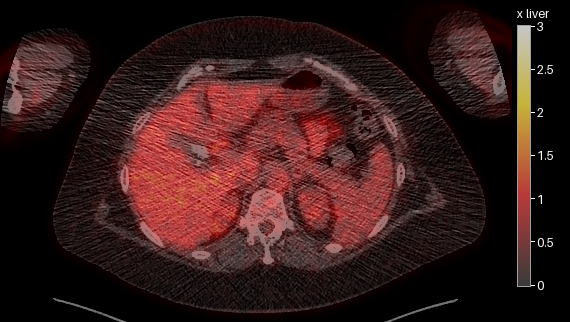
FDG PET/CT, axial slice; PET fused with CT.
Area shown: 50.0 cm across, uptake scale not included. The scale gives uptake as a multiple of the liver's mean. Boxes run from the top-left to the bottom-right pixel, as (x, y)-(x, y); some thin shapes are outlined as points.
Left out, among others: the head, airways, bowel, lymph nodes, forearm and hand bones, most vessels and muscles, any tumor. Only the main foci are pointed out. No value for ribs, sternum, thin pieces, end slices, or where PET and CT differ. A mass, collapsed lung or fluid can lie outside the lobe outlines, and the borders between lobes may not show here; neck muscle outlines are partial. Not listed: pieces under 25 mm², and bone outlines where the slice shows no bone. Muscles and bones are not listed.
The slice passes through the abdomen.
The left kidney is at (299, 186)-(326, 228), mean uptake 0.8 times the liver's. The right kidney is at (221, 200)-(235, 218). Liver (130, 77)-(283, 250): mean uptake on this slice 1.0 times the whole liver's mean. Pancreas outline (273, 111) (287, 114) (298, 126) (307, 142) (306, 158) (310, 162) (343, 172) (346, 181) (332, 187) (325, 185) (293, 165) (283, 142) (255, 141) (253, 131) (265, 114): mean uptake 0.7 times the liver's. Spleen (327, 145)-(392, 242): mean uptake 0.7 times the liver's. The stomach is at (273, 68)-(329, 118), mean uptake 0.4 times the liver's. Aorta, (265, 162)-(287, 188), mean uptake 0.8 times the liver's. The inferior vena cava is at (232, 165)-(257, 187), mean uptake 0.8 times the liver's.